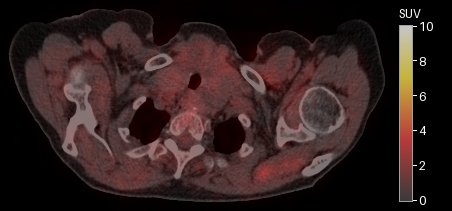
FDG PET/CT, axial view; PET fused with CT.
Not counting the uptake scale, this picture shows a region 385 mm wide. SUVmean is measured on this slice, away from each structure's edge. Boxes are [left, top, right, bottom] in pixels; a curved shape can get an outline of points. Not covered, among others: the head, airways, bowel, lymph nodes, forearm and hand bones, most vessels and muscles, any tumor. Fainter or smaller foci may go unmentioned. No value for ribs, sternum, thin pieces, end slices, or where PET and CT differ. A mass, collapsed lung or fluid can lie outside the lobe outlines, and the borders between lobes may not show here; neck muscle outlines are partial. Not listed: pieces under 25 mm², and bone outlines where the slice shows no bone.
The slice passes through the thoracic inlet.
| Structure | Location | Uptake |
|---|---|---|
| upper lobe of the left lung | [214, 119, 242, 151] | - |
| upper lobe of the right lung | [131, 101, 169, 141] | mean SUV 0.5 |
| left lobe of the thyroid | [201, 68, 209, 85] | - |
| right lobe of the thyroid | [173, 70, 188, 90] | - |
| left paraspinal muscles | [186, 159, 209, 178] | mean SUV 1.0 |
| right paraspinal muscles | [150, 153, 176, 174] | mean SUV 1.0 |
| left clavicle | [242, 66, 265, 94] | mean SUV 0.7 |
| right clavicle | [144, 54, 170, 71] | mean SUV 0.6 |
| left humerus | [298, 86, 345, 134] | mean SUV 0.4 |
| right humerus | [67, 64, 87, 86] | - |
| left scapula | [277, 116, 316, 145] and [303, 153, 333, 175] | mean SUV 0.6 |
| right scapula | outline 67,83 90,87 88,101 97,118 93,131 105,141 113,157 81,124 73,135 76,154 63,148 65,128 76,112 75,103 64,93 | mean SUV 0.6 |
| vertebrae (parts of two levels) | [170, 112, 202, 140] and [150, 139, 176, 158] and outline 199,146 204,149 186,160 176,177 174,175 179,163 170,147 189,152 191,147 and [205, 156, 213, 166] | mean SUV 1.6 |
| right ribs | [133, 98, 145, 109] and [119, 129, 129, 141] and [128, 141, 158, 157] | - |
| left ribs | [239, 115, 250, 126] and [239, 144, 252, 155] | - |
There is a focus of increased uptake in the lower neck or upper chest, left of the midline (SUV up to 2.8 here), at [260, 170, 266, 175].